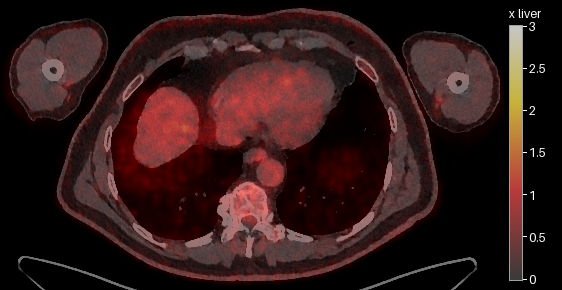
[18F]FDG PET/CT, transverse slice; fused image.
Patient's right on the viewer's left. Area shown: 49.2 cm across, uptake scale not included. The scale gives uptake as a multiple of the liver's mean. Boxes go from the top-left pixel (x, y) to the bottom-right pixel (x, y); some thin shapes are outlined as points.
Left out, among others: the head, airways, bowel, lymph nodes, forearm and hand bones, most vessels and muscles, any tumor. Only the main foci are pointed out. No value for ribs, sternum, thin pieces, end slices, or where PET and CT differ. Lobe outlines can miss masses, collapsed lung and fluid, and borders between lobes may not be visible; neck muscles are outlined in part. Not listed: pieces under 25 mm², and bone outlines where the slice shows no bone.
Level of the lung bases and upper abdomen.
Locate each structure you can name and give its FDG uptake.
Liver (133, 86) to (198, 168): here 0.9 times the whole liver's mean. Left lower lobe, (276, 100) to (390, 234), mean uptake 0.2 times the liver's. Right lower lobe, (112, 89) to (241, 238), mean uptake 0.3 times the liver's. The right middle lobe is at outline (173, 58) (180, 58) (175, 74) (159, 80) (154, 88) (135, 91) (159, 66). The left upper lobe is at (340, 72) to (381, 102). The myocardium is at (266, 67) to (334, 146), mean uptake 0.6 times the liver's. Right atrium (212, 96) to (254, 135): mean uptake 0.8 times the liver's. Left ventricle (283, 76) to (325, 127): mean uptake 0.5 times the liver's. Right ventricle (221, 61) to (311, 120): mean uptake 0.7 times the liver's. The aorta is at (256, 159) to (284, 186), mean uptake 0.8 times the liver's. Inferior vena cava: (216, 129) to (241, 146). The left deep back muscles are at (253, 236) to (311, 261), mean uptake 0.2 times the liver's. Right deep back muscles, (195, 236) to (245, 260), mean uptake 0.3 times the liver's. Left humerus, (448, 72) to (468, 92), mean uptake 0.2 times the liver's. The right humerus is at (41, 58) to (63, 80), mean uptake 0.2 times the liver's. Sternum at (242, 46) to (254, 49). Vertebrae (parts of two levels) (221, 183) to (279, 241) and (245, 239) to (252, 257): mean uptake 0.8 times the liver's. Right ribs at (123, 74) to (143, 100) and (104, 127) to (111, 149) and (107, 173) to (117, 198) and (218, 205) to (229, 233) and (133, 222) to (165, 246) and (184, 233) to (211, 246). The left ribs are at (355, 56) to (377, 81) and (387, 107) to (396, 130) and (384, 162) to (391, 189) and (337, 211) to (374, 240) and (268, 214) to (271, 223) and (273, 225) to (284, 236) and (287, 230) to (314, 241).